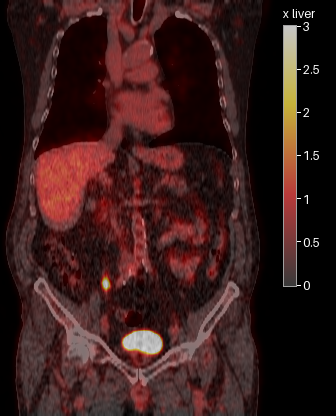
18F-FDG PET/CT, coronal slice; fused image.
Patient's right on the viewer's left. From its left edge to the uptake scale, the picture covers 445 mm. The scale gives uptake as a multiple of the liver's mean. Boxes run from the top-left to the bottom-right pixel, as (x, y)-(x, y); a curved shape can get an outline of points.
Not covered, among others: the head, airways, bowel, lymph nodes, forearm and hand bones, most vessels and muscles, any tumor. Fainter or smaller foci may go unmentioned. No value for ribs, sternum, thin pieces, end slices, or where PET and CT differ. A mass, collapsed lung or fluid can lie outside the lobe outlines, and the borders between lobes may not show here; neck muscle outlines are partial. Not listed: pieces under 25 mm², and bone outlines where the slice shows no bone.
The plane lies in the middle of the trunk.
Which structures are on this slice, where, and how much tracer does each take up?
[{"structure": "urinary bladder", "location": "(121, 332)-(160, 359)", "uptake": "peak above 3 times the liver's mean, the top of the scale"}, {"structure": "liver", "location": "(36, 141)-(109, 230)", "uptake": "here 1.0 times the whole liver's mean"}, {"structure": "left lower lobe", "location": "outline (206, 97) (218, 97) (220, 118) (227, 134) (232, 155) (226, 149) (222, 149) (221, 146) (216, 146) (215, 143) (206, 143) (205, 140) (173, 140) (172, 143) (157, 143) (156, 146) (150, 146) (157, 138) (161, 138) (162, 134) (167, 134) (177, 125) (182, 125) (183, 122) (186, 122) (196, 106)", "uptake": "mean uptake 0.1 times the liver's"}, {"structure": "right lower lobe", "location": "(35, 119)-(106, 155)", "uptake": "mean uptake 0.3 times the liver's"}, {"structure": "right middle lobe", "location": "(44, 81)-(106, 130)", "uptake": "mean uptake 0.2 times the liver's"}, {"structure": "left upper lobe", "location": "(154, 16)-(218, 127)", "uptake": "mean uptake 0.2 times the liver's"}, {"structure": "right upper lobe", "location": "(56, 16)-(106, 83)", "uptake": "mean uptake 0.2 times the liver's"}, {"structure": "pancreas", "location": "(169, 175)-(188, 193)", "uptake": "mean uptake 0.4 times the liver's"}, {"structure": "stomach", "location": "(140, 147)-(183, 171)", "uptake": "mean uptake 0.7 times the liver's"}, {"structure": "myocardium", "location": "(146, 109)-(171, 137)"}, {"structure": "left atrium", "location": "(119, 91)-(158, 130)", "uptake": "mean uptake 0.7 times the liver's"}, {"structure": "right atrium", "location": "(110, 109)-(120, 127)"}, {"structure": "left ventricle", "location": "(151, 116)-(159, 127)"}, {"structure": "aorta", "location": "(123, 41)-(150, 68) and (131, 210)-(146, 255)", "uptake": "mean uptake 0.7 times the liver's"}, {"structure": "left common iliac artery", "location": "(142, 256)-(151, 271)"}, {"structure": "left iliac artery", "location": "(175, 322)-(178, 331)"}, {"structure": "right iliac artery", "location": "outline (135, 256) (141, 256) (139, 268) (134, 274) (130, 275) (125, 284) (122, 284) (121, 287) (116, 287) (118, 278) (127, 269) (131, 268) and (100, 316)-(106, 321)"}, {"structure": "left external iliac vein", "location": "(168, 328)-(177, 340)"}, {"structure": "right iliac vein", "location": "(101, 322)-(108, 334)"}, {"structure": "right common iliac vein", "location": "(119, 263)-(128, 271)"}, {"structure": "inferior vena cava", "location": "(102, 125)-(121, 162) and (109, 203)-(123, 237) and (120, 247)-(130, 259)"}, {"structure": "portal and splenic vein", "location": "(97, 172)-(111, 184) and (154, 178)-(167, 187)"}, {"structure": "pulmonary artery", "location": "(124, 66)-(156, 80)", "uptake": "mean uptake 0.7 times the liver's"}, {"structure": "left gluteus minimus", "location": "(219, 303)-(235, 340)"}, {"structure": "right gluteus minimus", "location": "(38, 297)-(54, 340)", "uptake": "mean uptake 0.2 times the liver's"}, {"structure": "left iliopsoas", "location": "outline (221, 288) (223, 291) (221, 299) (202, 319) (195, 337) (192, 337) (191, 340) (184, 340) (180, 332) (190, 313) (199, 310) (203, 303) (210, 300) and (198, 357)-(216, 387)", "uptake": "mean uptake 0.2 times the liver's"}, {"structure": "right iliopsoas", "location": "(53, 291)-(98, 334) and (62, 366)-(76, 387)", "uptake": "mean uptake 0.3 times the liver's"}, {"structure": "left acetabulum and pubic bone", "location": "outline (187, 341) (189, 344) (194, 344) (190, 359) (185, 359) (184, 362) (177, 362) (176, 365) (167, 365) (166, 368) (162, 368) (161, 371) (157, 371) (156, 374) (149, 377) (146, 384) (141, 384) (139, 369) (148, 369) (149, 366) (156, 366) (168, 350) (171, 350) (172, 347) (180, 347) (181, 344) (186, 344)", "uptake": "mean uptake 0.3 times the liver's"}, {"structure": "left ilium", "location": "outline (229, 282) (233, 282) (237, 288) (237, 296) (230, 300) (227, 309) (224, 310) (211, 328) (210, 334) (204, 337) (203, 340) (199, 340) (198, 343) (201, 325) (209, 313) (215, 309) (219, 300) (222, 299)", "uptake": "mean uptake 0.3 times the liver's"}, {"structure": "right hip bone", "location": "outline (38, 278) (44, 278) (52, 296) (58, 300) (64, 310) (67, 310) (73, 316) (83, 332) (88, 332) (89, 335) (101, 338) (105, 346) (111, 350) (113, 356) (117, 357) (124, 366) (131, 366) (132, 369) (137, 369) (137, 381) (134, 384) (112, 362) (93, 362) (92, 359) (89, 359) (88, 353) (82, 346) (72, 346) (71, 343) (67, 343) (66, 328) (50, 312) (48, 303) (35, 290) (34, 285)", "uptake": "mean uptake 0.3 times the liver's"}, {"structure": "right femur", "location": "(67, 344)-(88, 365)", "uptake": "mean uptake 0.2 times the liver's"}, {"structure": "right ribs", "location": "(88, 9)-(101, 15) and (69, 19)-(77, 24) and (57, 31)-(63, 37) and (53, 47)-(58, 55) and (52, 69)-(55, 77) and (48, 88)-(52, 96) and (42, 109)-(47, 121) and (33, 138)-(38, 149) and (30, 175)-(33, 184)"}, {"structure": "left ribs", "location": "(176, 13)-(190, 21) and (199, 25)-(206, 33) and (212, 41)-(218, 49) and (216, 59)-(221, 68) and (218, 78)-(222, 87) and (219, 97)-(224, 105) and (224, 119)-(229, 130) and (233, 147)-(236, 159) and (235, 178)-(237, 187)"}]
There is also increased uptake at (102, 278)-(109, 287) (peak above 3 times the liver's mean, the top of the scale), outside the named organs.